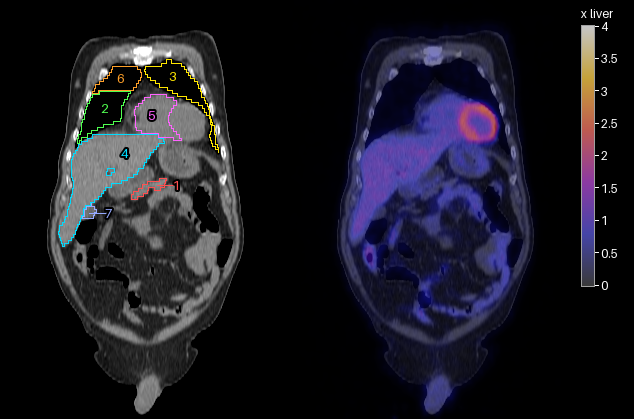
[18F]FDG PET/CT, coronal reformat; left: CT; right: fused PET/CT.
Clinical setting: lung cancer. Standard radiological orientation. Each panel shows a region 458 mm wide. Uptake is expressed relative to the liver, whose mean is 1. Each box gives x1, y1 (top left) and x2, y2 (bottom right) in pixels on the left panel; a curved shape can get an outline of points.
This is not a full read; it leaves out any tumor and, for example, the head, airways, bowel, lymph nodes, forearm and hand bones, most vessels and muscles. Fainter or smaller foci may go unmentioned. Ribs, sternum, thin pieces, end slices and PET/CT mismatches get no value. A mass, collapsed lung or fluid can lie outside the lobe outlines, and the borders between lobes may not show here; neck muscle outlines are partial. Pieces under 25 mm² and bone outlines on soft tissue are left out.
The plane lies in the front part of the trunk.
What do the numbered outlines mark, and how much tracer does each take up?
1: pancreas
2: right middle lobe, mean uptake 0.2 times the liver's
3: left upper lobe, mean uptake 0.2 times the liver's
4: liver, mean uptake on this slice 1.0 times the whole liver's mean
5: right ventricle, mean uptake 0.9 times the liver's
6: right upper lobe, mean uptake 0.2 times the liver's
7: gallbladder
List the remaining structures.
Stomach: x1=158 y1=141 x2=198 y2=177 and x1=109 y1=166 x2=153 y2=196; mean uptake 0.6 times the liver's
Myocardium: x1=169 y1=103 x2=205 y2=140; peak uptake 2.5 times the liver's mean
Left ventricle: x1=178 y1=109 x2=201 y2=137; mean uptake 1.1 times the liver's
Portal and splenic vein: x1=109 y1=169 x2=113 y2=171
Sternum: x1=133 y1=47 x2=153 y2=65
Right ribs: x1=87 y1=91 x2=90 y2=102 and x1=79 y1=109 x2=83 y2=118 and x1=73 y1=128 x2=77 y2=140 and x1=67 y1=153 x2=70 y2=162
Left ribs: x1=188 y1=69 x2=193 y2=77 and x1=201 y1=84 x2=205 y2=96 and x1=209 y1=103 x2=212 y2=115 and x1=216 y1=125 x2=219 y2=133 and x1=221 y1=147 x2=225 y2=158